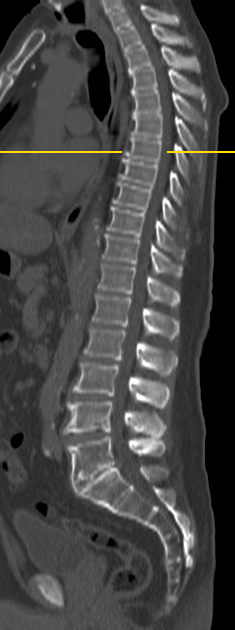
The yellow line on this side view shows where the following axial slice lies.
The line crosses the T7 vertebral body.
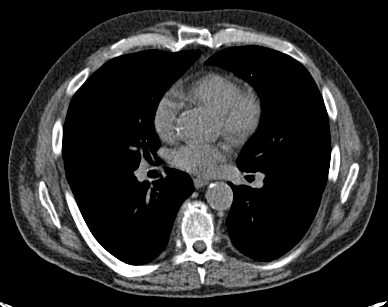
CT, axial slice, soft-tissue window.
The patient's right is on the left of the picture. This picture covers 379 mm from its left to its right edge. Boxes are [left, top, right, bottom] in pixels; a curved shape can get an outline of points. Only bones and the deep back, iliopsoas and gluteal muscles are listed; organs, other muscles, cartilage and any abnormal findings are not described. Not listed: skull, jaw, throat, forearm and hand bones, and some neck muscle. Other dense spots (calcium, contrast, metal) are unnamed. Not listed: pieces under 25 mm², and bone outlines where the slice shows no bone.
[{"structure": "part of T6", "location": "[199, 268, 204, 280]"}, {"structure": "T7 vertebra", "location": "[173, 206, 224, 264]"}, {"structure": "left 5th rib", "location": "[291, 49, 304, 62]"}, {"structure": "left 6th rib", "location": "[324, 89, 335, 119]"}, {"structure": "left 7th rib", "location": "[328, 148, 338, 180]"}, {"structure": "left 8th rib", "location": "[265, 258, 287, 267]"}, {"structure": "right 6th rib", "location": "[67, 69, 87, 94]"}, {"structure": "right 7th rib", "location": "[53, 123, 61, 154]"}, {"structure": "right 8th rib", "location": "outline 67,195 75,203 93,239 108,254 128,266 158,266 133,276 114,270 94,253 83,237 71,213"}, {"structure": "sternum", "location": "[178, 26, 213, 47]"}, {"structure": "left scapula", "location": "[342, 164, 357, 200]"}, {"structure": "right scapula", "location": "outline 41,182 47,190 56,213 58,226 54,223 40,199 39,185"}, {"structure": "left deep back muscles", "location": "[207, 263, 247, 282]"}, {"structure": "right deep back muscles", "location": "[159, 263, 196, 285]"}]